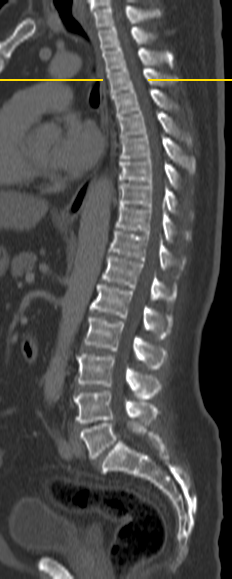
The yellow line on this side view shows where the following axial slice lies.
The line crosses the T4 vertebral body.
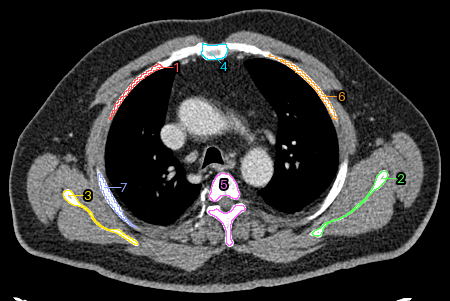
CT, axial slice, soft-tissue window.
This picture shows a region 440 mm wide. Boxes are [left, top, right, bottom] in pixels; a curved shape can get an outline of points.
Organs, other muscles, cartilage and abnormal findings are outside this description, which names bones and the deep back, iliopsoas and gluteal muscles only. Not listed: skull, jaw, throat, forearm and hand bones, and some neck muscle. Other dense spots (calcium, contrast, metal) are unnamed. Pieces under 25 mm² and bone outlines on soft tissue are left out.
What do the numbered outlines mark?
1: right 3rd rib
2: left scapula
3: right scapula
4: sternum
5: T4 vertebra
6: left 3rd rib
7: right 4th rib
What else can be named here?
Left 4th rib: outline 345,163 344,179 336,195 324,210 313,218 308,218 322,207
Left deep back muscles: [234, 216, 265, 242]
Right deep back muscles: [189, 219, 222, 246]